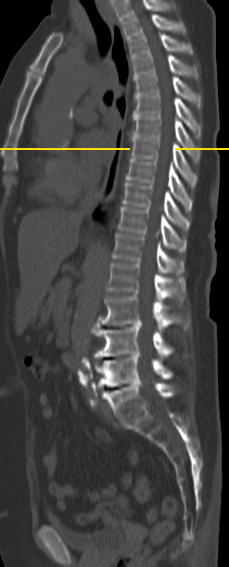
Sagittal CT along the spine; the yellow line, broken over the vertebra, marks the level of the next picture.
The slice is at T8.
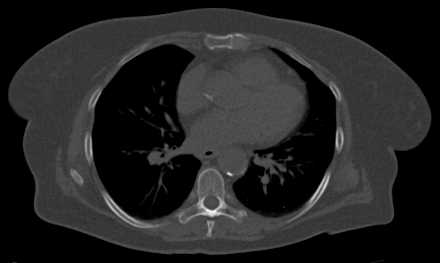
Transverse CT slice, bone window.
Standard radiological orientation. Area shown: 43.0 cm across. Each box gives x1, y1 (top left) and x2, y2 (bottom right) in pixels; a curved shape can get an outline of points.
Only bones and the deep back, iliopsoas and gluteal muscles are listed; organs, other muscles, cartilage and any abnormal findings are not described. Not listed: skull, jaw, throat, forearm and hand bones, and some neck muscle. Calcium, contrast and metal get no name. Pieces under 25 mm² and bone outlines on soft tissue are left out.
Part of T7 at x1=208 y1=220 x2=214 y2=234. T8: outline 206,169 219,172 224,181 224,202 240,212 240,222 225,214 197,214 187,222 178,219 186,209 197,204 198,175. The left rib 5 is at x1=289 y1=52 x2=310 y2=68. Left rib 6 at x1=329 y1=83 x2=341 y2=100. Left rib 7: x1=335 y1=129 x2=342 y2=153. Left rib 8 at x1=288 y1=174 x2=328 y2=222 and x1=228 y1=193 x2=245 y2=215. Right rib 5 at x1=118 y1=46 x2=144 y2=63. Right rib 6 at x1=88 y1=89 x2=100 y2=110. Right rib 7: x1=84 y1=134 x2=91 y2=165. Right rib 8 at outline 103,192 129,217 145,223 160,225 137,227 129,224 109,207 and x1=176 y1=193 x2=194 y2=217. Sternum at x1=205 y1=35 x2=235 y2=48. The right scapula is at x1=71 y1=171 x2=82 y2=183. Left paraspinal muscles at x1=215 y1=218 x2=254 y2=236. The right paraspinal muscles are at x1=169 y1=218 x2=205 y2=236.